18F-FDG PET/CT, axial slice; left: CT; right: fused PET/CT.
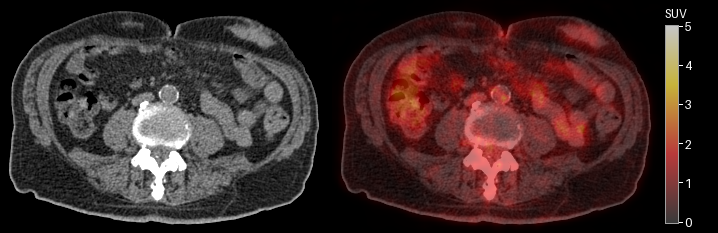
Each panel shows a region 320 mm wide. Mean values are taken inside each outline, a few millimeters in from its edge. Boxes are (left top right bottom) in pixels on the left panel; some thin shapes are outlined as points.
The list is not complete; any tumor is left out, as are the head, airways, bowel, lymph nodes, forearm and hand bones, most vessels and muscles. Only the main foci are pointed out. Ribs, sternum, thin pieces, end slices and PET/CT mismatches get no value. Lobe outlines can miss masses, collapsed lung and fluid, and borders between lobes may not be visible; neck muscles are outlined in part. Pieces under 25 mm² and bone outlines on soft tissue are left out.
Abdomen.
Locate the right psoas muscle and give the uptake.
At (104 110 133 149); mean SUV 0.8.
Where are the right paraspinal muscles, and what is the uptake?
At (91 163 150 199); mean SUV 0.7.
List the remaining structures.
Aorta: (158 85 177 102); mean SUV 1.7
IVC: (134 93 153 102)
Vertebrae (parts of two levels): (138 112 145 125) and (136 132 153 144) and (132 147 149 164) and (170 151 185 169) and outline 147,157 152,158 158,168 168,159 177,165 174,170 169,169 162,174 160,182 163,190 158,198 152,194 157,185 156,175 150,169 140,166 140,162; mean SUV 1.7
Left psoas muscle: (194 117 220 153); mean SUV 0.9
Left paraspinal muscles: (168 165 225 204); mean SUV 0.7